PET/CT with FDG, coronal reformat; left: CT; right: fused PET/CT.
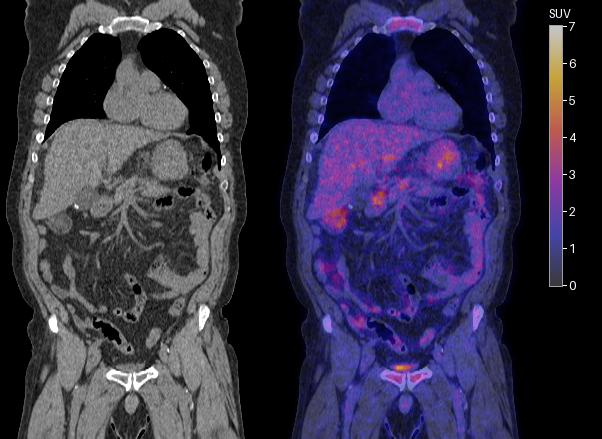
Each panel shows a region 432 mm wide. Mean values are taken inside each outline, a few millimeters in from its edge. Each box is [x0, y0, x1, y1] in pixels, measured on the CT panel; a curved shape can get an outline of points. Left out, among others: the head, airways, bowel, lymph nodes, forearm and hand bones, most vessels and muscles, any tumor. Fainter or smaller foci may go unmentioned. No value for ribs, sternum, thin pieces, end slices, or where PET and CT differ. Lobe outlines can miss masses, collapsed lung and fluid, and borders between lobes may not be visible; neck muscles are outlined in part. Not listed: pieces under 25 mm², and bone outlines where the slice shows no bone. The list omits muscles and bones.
The plane lies in the middle of the trunk.
Outlined structures:
Urinary bladder: [116, 362, 143, 370]; peak SUV 5.8 in this picture
Gallbladder: [73, 186, 98, 209]; SUVmean 1.2
Liver: [32, 120, 167, 218]; SUVmean 2.2
Left lower lobe: outline 202,120 214,120 220,154 219,166 219,156 212,144 204,140 199,134 188,134 189,129; SUVmean 0.4
Right lower lobe: outline 52,109 75,109 92,117 76,117 75,119 64,121 44,140; SUVmean 0.4
Right middle lobe: [53, 86, 108, 117]; SUVmean 0.4
Left upper lobe: [137, 30, 214, 125]; SUVmean 0.4
Right upper lobe: [59, 34, 120, 85]; SUVmean 0.4
Pancreas: [113, 176, 168, 203]; SUVmean 2.0
Stomach: [151, 139, 187, 179] and [107, 203, 111, 209]; SUVmean 2.5; in or next to it: peak SUV 4.8 in this picture
Myocardium: outline 156,90 172,92 183,101 188,113 181,127 174,130 156,130 141,123 138,107 157,126 172,126 179,121 182,115 182,109 174,98 161,97 151,100 149,94; SUVmean 1.2
Right atrium: [102, 83, 132, 123]; SUVmean 1.7
Left ventricle: [139, 98, 181, 125]; SUVmean 1.7
Right ventricle: [132, 107, 138, 119]
Aorta: [116, 60, 141, 100]; SUVmean 1.9
Left external iliac or femoral artery: [161, 343, 168, 352]
Right external iliac or femoral artery: [88, 341, 99, 354]
Left external iliac or femoral vein: [159, 349, 167, 365]
Right external iliac or femoral vein: [90, 349, 100, 367]; SUVmean 1.5
Portal and splenic vein: [127, 189, 134, 198] and [102, 161, 104, 166]
Main pulmonary artery: [140, 69, 158, 91]; SUVmean 1.4
On PET there is increased uptake at [121, 366, 133, 369], in or next to the urinary bladder (peak SUV 5.8 in this picture).